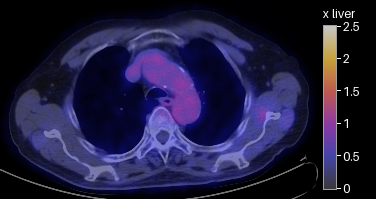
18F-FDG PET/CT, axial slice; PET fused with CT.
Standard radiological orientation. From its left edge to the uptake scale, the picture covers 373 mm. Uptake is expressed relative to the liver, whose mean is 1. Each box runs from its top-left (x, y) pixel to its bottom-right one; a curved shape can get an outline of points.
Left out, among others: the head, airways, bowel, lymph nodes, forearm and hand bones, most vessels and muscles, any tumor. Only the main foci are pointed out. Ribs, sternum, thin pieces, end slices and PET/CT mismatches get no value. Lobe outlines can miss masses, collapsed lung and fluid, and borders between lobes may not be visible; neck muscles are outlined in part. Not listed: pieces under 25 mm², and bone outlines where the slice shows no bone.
Thoracic level.
Structures:
- Left lower lobe: (186, 129) to (228, 144)
- Left upper lobe: (180, 40) to (244, 134); mean uptake 0.2 times the liver's
- Right upper lobe: (75, 47) to (157, 153); mean uptake 0.2 times the liver's
- Aorta: (143, 56) to (201, 124); mean uptake 0.8 times the liver's
- Left deep back muscles: (170, 150) to (191, 164); mean uptake 0.3 times the liver's
- Right deep back muscles: (138, 151) to (160, 168); mean uptake 0.4 times the liver's
- Left scapula: outline (267, 112) (278, 113) (279, 116) (269, 119) (263, 134) (244, 149) (243, 156) (247, 165) (239, 167) (234, 161) (224, 159) (214, 170) (214, 165) (222, 154) (240, 150) (261, 134)
- Right scapula: outline (54, 129) (60, 133) (66, 150) (72, 156) (95, 167) (108, 164) (117, 178) (110, 171) (104, 170) (93, 180) (87, 179) (89, 169) (67, 154) (58, 138) (45, 135) (45, 131)
- Sternum: (132, 29) to (179, 46)
- Vertebrae (parts of two levels): (148, 107) to (174, 132) and outline (171, 131) (173, 135) (188, 148) (190, 151) (189, 153) (185, 153) (175, 145) (170, 144) (165, 146) (154, 146) (142, 157) (138, 157) (139, 152) (148, 141) (152, 132) (156, 132) (155, 139) (161, 145) (164, 145) (168, 140) (170, 135) (169, 132) and (156, 145) to (171, 161)
- Right ribs: (85, 44) to (106, 62) and (70, 111) to (78, 127) and outline (147, 130) (147, 139) (138, 148) (135, 155) (119, 161) (111, 160) (112, 155) (123, 154) (133, 149) and (82, 140) to (94, 153)
- Left ribs: (220, 48) to (240, 78) and (244, 95) to (249, 111) and (238, 120) to (246, 135) and (176, 129) to (195, 148) and (198, 143) to (228, 151)